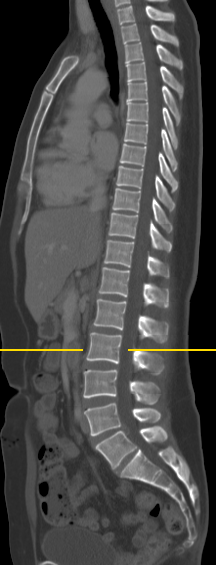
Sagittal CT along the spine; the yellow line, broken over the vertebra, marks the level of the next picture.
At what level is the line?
Level: L3.
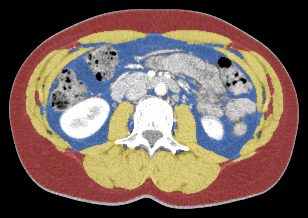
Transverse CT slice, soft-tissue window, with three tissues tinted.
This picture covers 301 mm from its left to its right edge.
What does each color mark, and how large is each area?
Yellow: skeletal muscle, 118 cm²
Red: subcutaneous fat, 141 cm²
Blue: visceral fat, 62 cm²